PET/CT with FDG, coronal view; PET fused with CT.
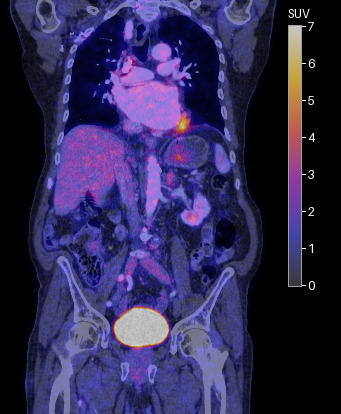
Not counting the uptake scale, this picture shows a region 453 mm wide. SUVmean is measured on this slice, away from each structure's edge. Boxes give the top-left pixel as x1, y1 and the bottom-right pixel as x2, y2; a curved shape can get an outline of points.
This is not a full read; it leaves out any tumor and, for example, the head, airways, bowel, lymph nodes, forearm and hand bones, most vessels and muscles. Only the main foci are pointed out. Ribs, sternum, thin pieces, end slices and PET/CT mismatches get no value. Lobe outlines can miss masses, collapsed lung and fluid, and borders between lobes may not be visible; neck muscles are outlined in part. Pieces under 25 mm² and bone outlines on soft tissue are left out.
The plane lies in the middle of the trunk.
Left adrenal: x1=166 y1=169 x2=176 y2=183. The bladder is at x1=114 y1=313 x2=168 y2=344, peak above the display maximum of SUV 7. Left kidney x1=180 y1=192 x2=209 y2=225: mean SUV 2.5. Liver x1=53 y1=125 x2=123 y2=214: mean SUV 2.3. The lower lobe of the left lung is at x1=189 y1=96 x2=223 y2=131, mean SUV 0.6. The lower lobe of the right lung is at x1=65 y1=106 x2=117 y2=131, mean SUV 0.6. The middle lobe of the right lung is at x1=68 y1=78 x2=113 y2=109, mean SUV 0.9. The upper lobe of the left lung is at x1=158 y1=16 x2=218 y2=107, mean SUV 0.6. Upper lobe of the right lung x1=70 y1=16 x2=125 y2=81: mean SUV 0.7. The pancreas is at x1=189 y1=174 x2=203 y2=184. Spleen x1=214 y1=143 x2=229 y2=173: mean SUV 1.7. Stomach with its contents, x1=164 y1=136 x2=207 y2=168, mean SUV 1.7. Heart muscle x1=175 y1=111 x2=186 y2=127: SUV up to 6.5 here. The left atrium is at x1=121 y1=81 x2=177 y2=127, mean SUV 2.3. The right atrium is at x1=128 y1=121 x2=133 y2=126. Aorta, x1=145 y1=153 x2=160 y2=216 and x1=151 y1=44 x2=170 y2=60, mean SUV 2.1. Right iliac artery at x1=117 y1=274 x2=123 y2=281 and x1=106 y1=300 x2=111 y2=305. Left iliac vein, outline 145,257 155,262 160,274 167,283 161,281 142,266 141,260 and x1=173 y1=297 x2=179 y2=316, mean SUV 1.9. Right common iliac vein, x1=125 y1=256 x2=136 y2=273, mean SUV 2.2. The right iliac vein is at x1=112 y1=290 x2=120 y2=304. The IVC is at x1=114 y1=162 x2=139 y2=234 and x1=125 y1=121 x2=141 y2=133, mean SUV 2.0. Portal or splenic vein at x1=191 y1=170 x2=197 y2=174 and x1=90 y1=175 x2=94 y2=176. The pulmonary artery is at x1=120 y1=66 x2=152 y2=84 and x1=156 y1=61 x2=173 y2=75, mean SUV 2.2. Left gluteus medius x1=226 y1=280 x2=239 y2=336: mean SUV 0.9. The right gluteus medius is at x1=39 y1=276 x2=59 y2=331, mean SUV 0.8. The left gluteus minimus is at x1=213 y1=288 x2=227 y2=337, mean SUV 0.7. Right gluteus minimus x1=53 y1=269 x2=69 y2=329: mean SUV 0.7. Left iliopsoas muscle outline 174,240 178,242 183,250 187,264 188,285 193,295 194,293 204,293 218,277 215,286 206,298 185,316 181,314 181,304 177,296 173,273 172,245: mean SUV 0.8. Right iliopsoas muscle outline 121,249 124,250 124,254 115,283 105,298 101,311 97,311 79,289 75,276 85,287 96,291 105,265 and x1=72 y1=359 x2=78 y2=369: mean SUV 1.0. Left iliac bone and acetabulum outline 226,267 231,267 233,271 221,285 209,312 209,324 207,325 209,329 204,332 194,329 177,337 176,351 173,354 170,351 170,343 171,331 175,323 198,309 216,286 222,270: mean SUV 0.9. Left pubis: x1=147 y1=364 x2=155 y2=382. The right iliac bone and acetabulum are at outline 61,255 66,258 82,296 92,308 105,318 109,325 108,341 105,347 101,346 101,336 98,337 98,333 92,326 76,324 73,320 74,301 67,275 57,262 58,257, mean SUV 0.8. Right pubis: x1=120 y1=362 x2=127 y2=380. Left clavicle: x1=189 y1=0 x2=199 y2=8. The right clavicle is at x1=87 y1=5 x2=97 y2=14. The left femur is at x1=178 y1=329 x2=226 y2=413, mean SUV 0.7. Right femur, outline 79,322 91,323 96,327 99,338 96,346 76,352 71,358 71,374 68,380 68,413 49,413 51,387 61,370 59,354 63,357 65,355 64,343 68,338 68,332 74,323, mean SUV 0.7. Left humerus, x1=224 y1=0 x2=251 y2=24, mean SUV 0.5. The right humerus is at x1=36 y1=0 x2=59 y2=32, mean SUV 0.5. The vertebrae (parts of four levels) are at x1=136 y1=0 x2=159 y2=13 and x1=141 y1=16 x2=155 y2=20 and x1=142 y1=228 x2=146 y2=230 and x1=139 y1=234 x2=149 y2=240, mean SUV 1.4. The right ribs are at outline 127,0 132,0 133,6 123,5 119,7 113,15 104,18 106,12 115,9 and x1=83 y1=27 x2=93 y2=35 and x1=70 y1=44 x2=76 y2=52 and x1=67 y1=59 x2=72 y2=67 and x1=65 y1=74 x2=69 y2=83 and x1=63 y1=93 x2=67 y2=101 and x1=63 y1=110 x2=67 y2=120 and x1=57 y1=132 x2=63 y2=144 and x1=55 y1=152 x2=58 y2=163 and x1=48 y1=177 x2=50 y2=188. Left ribs: x1=163 y1=0 x2=188 y2=13 and x1=202 y1=25 x2=212 y2=33 and x1=215 y1=40 x2=221 y2=46 and x1=219 y1=54 x2=223 y2=62 and x1=218 y1=71 x2=223 y2=80 and x1=218 y1=89 x2=221 y2=98 and x1=221 y1=106 x2=225 y2=118 and x1=224 y1=128 x2=229 y2=140 and x1=230 y1=150 x2=234 y2=161 and x1=236 y1=179 x2=239 y2=188.